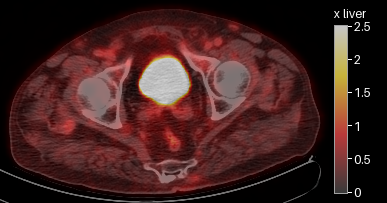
[18F]FDG PET/CT, axial view; PET fused with CT.
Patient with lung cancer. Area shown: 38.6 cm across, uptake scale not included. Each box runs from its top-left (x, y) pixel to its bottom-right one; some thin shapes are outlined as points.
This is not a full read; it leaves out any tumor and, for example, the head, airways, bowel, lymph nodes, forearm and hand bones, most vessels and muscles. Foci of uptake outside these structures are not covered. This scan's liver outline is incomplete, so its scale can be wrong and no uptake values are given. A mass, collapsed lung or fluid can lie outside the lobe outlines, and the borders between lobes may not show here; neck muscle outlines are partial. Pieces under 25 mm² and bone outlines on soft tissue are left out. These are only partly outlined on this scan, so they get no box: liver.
Pelvis.
[{"structure": "urinary bladder", "location": "(140, 54) to (186, 98)"}, {"structure": "left femoral artery", "location": "(214, 38) to (221, 45)"}, {"structure": "right femoral artery", "location": "(94, 50) to (103, 56)"}, {"structure": "left femoral vein", "location": "(204, 42) to (212, 51)"}, {"structure": "right femoral vein", "location": "(104, 51) to (115, 60)"}, {"structure": "left gluteus maximus", "location": "(199, 110) to (298, 174)"}, {"structure": "right gluteus maximus", "location": "(31, 134) to (144, 180)"}, {"structure": "left gluteus medius", "location": "(267, 102) to (277, 110)"}, {"structure": "right gluteus medius", "location": "(28, 99) to (62, 133)"}, {"structure": "left gluteus minimus", "location": "(254, 79) to (265, 100)"}, {"structure": "right gluteus minimus", "location": "outline (59, 102) (71, 114) (77, 115) (86, 121) (77, 122) (60, 116) (57, 111)"}, {"structure": "left iliopsoas", "location": "(219, 40) to (252, 59)"}, {"structure": "right iliopsoas", "location": "(63, 56) to (98, 72)"}, {"structure": "left ilium, acetabulum and superior pubic ramus", "location": "outline (182, 46) (193, 54) (214, 58) (219, 62) (217, 81) (224, 91) (244, 98) (238, 106) (223, 117) (212, 119) (212, 105) (202, 76) (188, 62)"}, {"structure": "right ilium, acetabulum and superior pubic ramus", "location": "(84, 59) to (130, 128)"}, {"structure": "sacrum", "location": "(144, 159) to (196, 182)"}, {"structure": "left femur", "location": "(214, 61) to (250, 97)"}, {"structure": "right femur", "location": "(76, 77) to (109, 110)"}]